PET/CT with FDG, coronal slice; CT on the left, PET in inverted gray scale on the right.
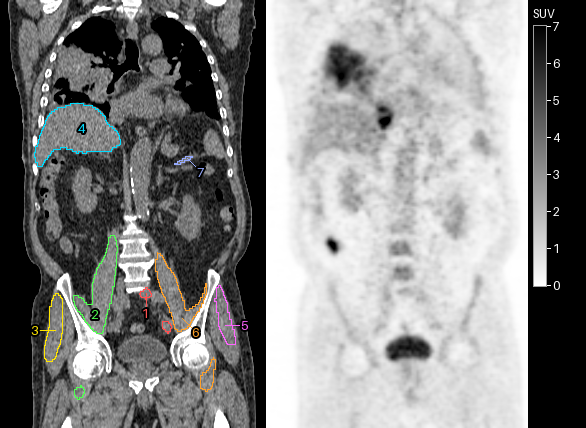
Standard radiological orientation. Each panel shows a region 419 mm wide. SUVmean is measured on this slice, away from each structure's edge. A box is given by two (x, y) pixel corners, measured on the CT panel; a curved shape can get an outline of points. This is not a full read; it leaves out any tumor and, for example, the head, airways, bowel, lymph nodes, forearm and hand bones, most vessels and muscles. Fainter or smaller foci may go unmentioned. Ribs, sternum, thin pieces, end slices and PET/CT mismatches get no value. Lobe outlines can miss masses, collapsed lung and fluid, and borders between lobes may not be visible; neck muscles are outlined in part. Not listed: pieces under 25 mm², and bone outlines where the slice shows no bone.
The plane lies in the middle of the trunk.
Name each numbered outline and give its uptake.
1: left iliac vein, SUVmean 1.8
2: right iliopsoas, SUVmean 0.9
3: right gluteus medius, SUVmean 0.9
4: liver, SUVmean 2.4
5: left gluteus medius, SUVmean 0.9
6: left iliopsoas, SUVmean 0.9
7: portal and splenic vein
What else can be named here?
Left adrenal gland: (155, 165)-(168, 185)
Right adrenal gland: (103, 152)-(111, 162)
Urinary bladder: (118, 336)-(165, 361); peak SUV 6.8 in this picture
Left kidney: (175, 195)-(199, 239); SUVmean 2.4
Right kidney: (72, 167)-(96, 211); SUVmean 2.4
Left upper lobe: (152, 17)-(219, 119); SUVmean 1.3
Right upper lobe: (63, 17)-(120, 63); SUVmean 1.3
Pancreas: (179, 163)-(191, 170)
Spleen: (204, 130)-(223, 157) and (162, 135)-(168, 145); SUVmean 2.3
Stomach: (161, 143)-(177, 157); SUVmean 2.0
Myocardium: (165, 98)-(185, 119); SUVmean 1.5
Left atrium: (120, 88)-(162, 117); SUVmean 2.1
Aorta: (130, 139)-(150, 221) and (143, 36)-(161, 53); SUVmean 2.2
Left iliac artery: (152, 291)-(162, 301) and (169, 319)-(172, 326)
Right iliac artery: (112, 297)-(120, 320)
Right external iliac artery: (108, 323)-(114, 331)
Right iliac vein: (116, 276)-(123, 299) and (113, 315)-(120, 331)
Pulmonary artery: (150, 60)-(166, 76) and (101, 81)-(109, 85); SUVmean 1.9
Left gluteus minimus: (207, 300)-(223, 348); SUVmean 0.8
Right gluteus minimus: (63, 306)-(74, 350); SUVmean 1.0
Left ilium and acetabulum: outline (209, 268) (212, 268) (217, 274) (218, 281) (213, 289) (205, 313) (203, 343) (189, 344) (184, 352) (181, 350) (179, 353) (180, 363) (175, 365) (169, 350) (171, 342) (177, 334) (190, 328) (197, 313) (200, 311) (208, 290); SUVmean 1.6
Left pubic body: (145, 375)-(157, 391); SUVmean 1.8
Right ilium and acetabulum: outline (63, 274) (67, 274) (70, 297) (76, 312) (79, 313) (86, 326) (101, 336) (109, 347) (109, 352) (111, 353) (111, 369) (109, 371) (105, 369) (106, 362) (104, 359) (98, 358) (90, 352) (82, 354) (76, 348) (79, 336) (77, 335) (73, 317) (65, 298) (56, 288) (57, 280); SUVmean 1.4
Right pubic bone: (129, 379)-(142, 393); SUVmean 1.4
Left femur: (182, 344)-(208, 367) and (214, 409)-(228, 427); SUVmean 0.7
Right femur: (73, 349)-(102, 380) and (61, 417)-(71, 427); SUVmean 0.7
Left humerus: (205, 0)-(225, 5)
Right humerus: (40, 0)-(54, 3)
Right scapula: (43, 0)-(61, 12); SUVmean 1.0
Vertebrae (parts of six levels): (112, 0)-(117, 1) and (121, 0)-(140, 7) and (124, 9)-(135, 18) and (124, 216)-(133, 219) and (124, 225)-(140, 234) and (120, 238)-(147, 256) and (119, 259)-(152, 281) and (127, 287)-(140, 292); SUVmean 2.9
Right ribs: (92, 8)-(107, 12) and (71, 23)-(79, 29) and (58, 38)-(62, 44) and (51, 53)-(55, 61) and (45, 69)-(50, 78) and (42, 84)-(47, 91) and (40, 98)-(46, 106) and (38, 116)-(42, 127) and (33, 137)-(36, 145) and (33, 163)-(36, 174) and (35, 203)-(38, 209)
Left ribs: (167, 13)-(177, 18) and (184, 26)-(194, 31) and (200, 39)-(205, 46) and (208, 56)-(213, 63) and (212, 73)-(217, 80) and (216, 90)-(220, 98) and (220, 109)-(225, 117) and (223, 126)-(227, 136) and (228, 146)-(231, 155) and (228, 169)-(231, 175)
Increased uptake in the chest, right of the midline, next to the right upper lobe covers (58, 43)-(109, 95) (peak above SUV 7, the top of the scale).
There is increased uptake outside the named organs at (60, 238)-(71, 251) (peak above SUV 7, the top of the scale). Uptake is also increased at (110, 105)-(126, 129) (peak above SUV 7, the top of the scale).